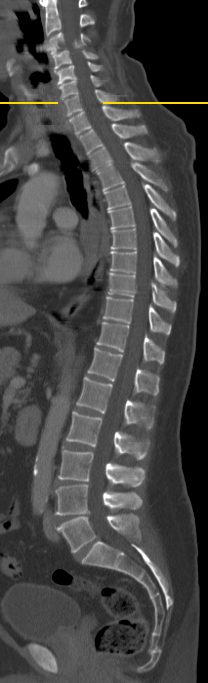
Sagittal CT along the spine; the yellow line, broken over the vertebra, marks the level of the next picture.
Level: C7.
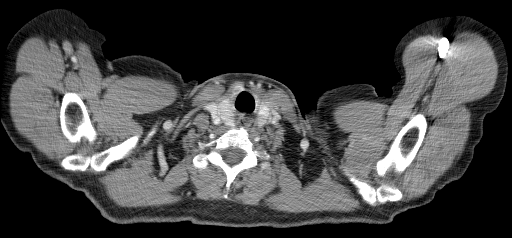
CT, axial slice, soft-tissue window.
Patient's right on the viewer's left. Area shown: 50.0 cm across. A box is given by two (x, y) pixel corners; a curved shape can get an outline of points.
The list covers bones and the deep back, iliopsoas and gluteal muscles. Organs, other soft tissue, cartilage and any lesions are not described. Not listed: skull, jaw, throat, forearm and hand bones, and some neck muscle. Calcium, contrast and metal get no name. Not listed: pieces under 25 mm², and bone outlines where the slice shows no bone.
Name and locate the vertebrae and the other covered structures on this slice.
| Structure | Location |
|---|---|
| C7 vertebra | outline (241, 129) (247, 133) (251, 151) (263, 150) (268, 157) (257, 156) (256, 163) (240, 169) (228, 185) (228, 175) (223, 167) (209, 158) (220, 158) (231, 169) (248, 157) (249, 153) (239, 146) (217, 146) (218, 138) (224, 133) and (200, 141)-(214, 146) |
| part of T1 | (194, 153)-(220, 166) |
| left clavicle | outline (339, 166) (373, 189) (375, 200) (369, 203) (355, 193) (351, 184) (341, 175) |
| right clavicle | outline (158, 119) (160, 123) (156, 131) (140, 150) (104, 169) (92, 167) (93, 156) (143, 136) |
| left humerus | (376, 115)-(425, 176) |
| right humerus | (60, 93)-(96, 144) |
| left scapula | (376, 183)-(401, 201) |
| right scapula | (62, 149)-(90, 170) |
| left deep back muscles (part) | (237, 170)-(268, 200) |
| right deep back muscles (part) | (195, 167)-(222, 194) |